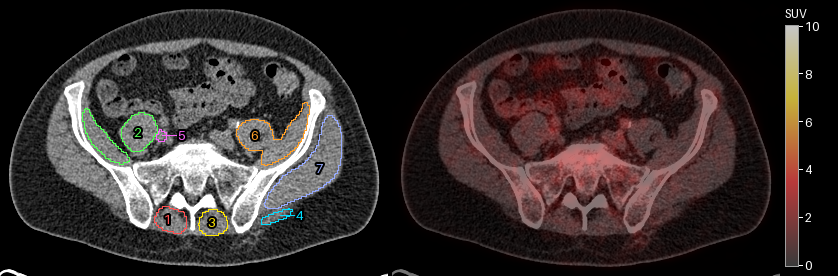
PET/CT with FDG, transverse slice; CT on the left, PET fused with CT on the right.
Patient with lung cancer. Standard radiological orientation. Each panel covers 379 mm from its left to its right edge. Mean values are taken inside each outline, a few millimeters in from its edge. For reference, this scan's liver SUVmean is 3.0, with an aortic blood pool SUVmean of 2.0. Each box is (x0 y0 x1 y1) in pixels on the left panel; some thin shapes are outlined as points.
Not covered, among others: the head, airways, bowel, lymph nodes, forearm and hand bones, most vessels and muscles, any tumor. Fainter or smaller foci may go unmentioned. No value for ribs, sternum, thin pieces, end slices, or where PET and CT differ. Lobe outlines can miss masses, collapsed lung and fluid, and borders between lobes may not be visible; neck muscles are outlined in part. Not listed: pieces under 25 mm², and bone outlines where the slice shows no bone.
Pelvic level.
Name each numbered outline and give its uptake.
1: right deep back muscles, SUVmean 0.9
2: right psoas and iliacus, SUVmean 0.9
3: left deep back muscles, SUVmean 0.7
4: left gluteus maximus
5: right iliac vein
6: left iliopsoas, SUVmean 0.7
7: left gluteus medius, SUVmean 0.7
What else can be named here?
Left iliac artery: (228 119 240 127)
Right iliac artery: (158 117 167 127)
Left iliac vein: (210 129 235 150); SUVmean 1.5, below the liver
Right gluteus maximus: (111 211 120 216)
Right gluteus medius: outline 53,115 63,123 72,144 120,189 123,197 120,204 111,204 68,181 51,164 45,139 48,120; SUVmean 0.7
Right gluteus minimus: (64 105 67 121)
Left ilium: outline 310,89 320,91 324,104 315,119 306,150 270,183 249,228 236,231 231,221 234,203 261,169 284,162 301,144 310,114; SUVmean 1.1
Right ilium: outline 79,80 84,83 80,100 81,125 87,141 113,165 129,166 152,203 147,227 131,222 124,194 113,175 74,134 65,88; SUVmean 1.1
Sacrum: (133 143 257 207) and outline 174,194 180,194 190,208 197,205 205,195 210,195 213,199 213,207 199,208 193,214 191,224 190,211 186,207 179,208 171,204; SUVmean 1.7